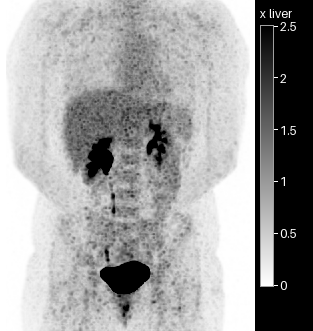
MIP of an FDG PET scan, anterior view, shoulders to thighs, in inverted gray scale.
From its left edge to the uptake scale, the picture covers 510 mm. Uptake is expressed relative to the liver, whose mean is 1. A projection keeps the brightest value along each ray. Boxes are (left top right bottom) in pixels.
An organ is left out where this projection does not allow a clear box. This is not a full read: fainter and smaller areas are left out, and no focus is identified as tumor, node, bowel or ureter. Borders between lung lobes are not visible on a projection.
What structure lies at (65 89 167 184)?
Liver, projected value about 1.4 x the liver's mean.
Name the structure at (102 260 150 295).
Urinary bladder, peak above 2.5 times the liver's mean, the top of the scale.
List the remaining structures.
Spleen: (149 101 191 150); projected value about 1.1 x the liver's mean
Right kidney: (78 133 121 194); peak above 2.5 times the liver's mean, the top of the scale
Left kidney: (140 115 175 176); peak above 2.5 times the liver's mean, the top of the scale
Heart: (110 57 176 107); peak uptake 1.8 times the liver's mean
Further areas of uptake project over the abdomen or pelvis at (99 265 118 281), (122 301 129 317) and (104 248 109 262); highest among them: peak above 2.5 times the liver's mean, the top of the scale.